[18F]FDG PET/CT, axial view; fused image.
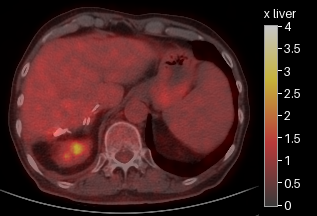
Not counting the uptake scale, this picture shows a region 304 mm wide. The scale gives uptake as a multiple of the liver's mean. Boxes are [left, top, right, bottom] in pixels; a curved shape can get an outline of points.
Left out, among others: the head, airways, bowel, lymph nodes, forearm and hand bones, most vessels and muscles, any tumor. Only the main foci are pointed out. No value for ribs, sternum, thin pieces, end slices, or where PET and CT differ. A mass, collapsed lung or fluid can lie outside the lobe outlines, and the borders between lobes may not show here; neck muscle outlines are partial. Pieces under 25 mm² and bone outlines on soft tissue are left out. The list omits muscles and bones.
Lower chest and upper abdomen.
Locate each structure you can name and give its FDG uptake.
On this slice:
- Right adrenal gland: [83, 127, 88, 131]
- Right kidney: [55, 141, 91, 166]; mean uptake 1.7 times the liver's
- Liver: [21, 37, 156, 139]; mean uptake on this slice 1.0 times the whole liver's mean
- Left lower lobe: outline 148,117 151,146 155,153 162,159 185,165 200,163 228,139 235,123 236,128 228,149 221,157 196,175 180,176 162,168 152,157 146,140 and outline 201,42 213,46 228,65 237,88 237,108 228,74 213,59 199,58 194,53 194,46
- Left upper lobe: [193, 41, 200, 45]
- Spleen: [162, 63, 232, 150]; mean uptake 0.8 times the liver's
- Stomach: [137, 51, 193, 109]; mean uptake 0.8 times the liver's
- Aorta: [124, 101, 147, 122]; mean uptake 0.8 times the liver's
- Inferior vena cava: [98, 101, 108, 107]
On PET there is increased uptake at [73, 143, 81, 153], in or next to the right kidney (peak uptake 2.7 times the liver's mean).